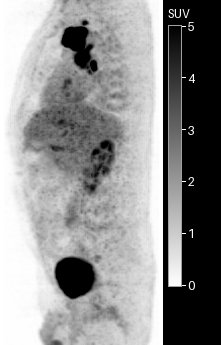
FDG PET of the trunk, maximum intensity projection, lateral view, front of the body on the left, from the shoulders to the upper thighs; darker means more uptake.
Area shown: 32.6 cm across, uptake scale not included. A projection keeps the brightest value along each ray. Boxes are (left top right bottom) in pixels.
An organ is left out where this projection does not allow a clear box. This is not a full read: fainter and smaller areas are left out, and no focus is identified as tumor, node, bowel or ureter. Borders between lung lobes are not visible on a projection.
Visible uptake, head to foot:
Heart: (37 64 97 110); peak SUV 4.2 in this picture
Liver: (20 95 124 183); projected value about SUV 2.8
Kidney region: (78 131 117 200); peak over SUV 5, where the scale ends
Increased uptake at the level of the chest covers (61 25 91 69) (peak over SUV 5, where the scale ends). There is a focus of increased uptake at the level of the chest (peak over SUV 5, where the scale ends), at (89 59 97 72). Focal uptake at the level of the lower neck or upper chest, at (80 19 89 25): peak over SUV 5, where the scale ends.
Further areas of uptake project over the abdomen or pelvis at (54 257 95 299); peak over SUV 5, where the scale ends.